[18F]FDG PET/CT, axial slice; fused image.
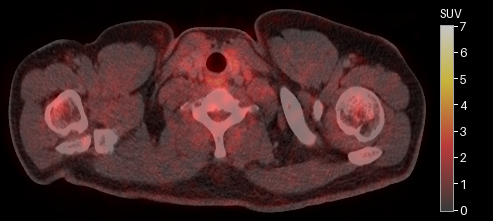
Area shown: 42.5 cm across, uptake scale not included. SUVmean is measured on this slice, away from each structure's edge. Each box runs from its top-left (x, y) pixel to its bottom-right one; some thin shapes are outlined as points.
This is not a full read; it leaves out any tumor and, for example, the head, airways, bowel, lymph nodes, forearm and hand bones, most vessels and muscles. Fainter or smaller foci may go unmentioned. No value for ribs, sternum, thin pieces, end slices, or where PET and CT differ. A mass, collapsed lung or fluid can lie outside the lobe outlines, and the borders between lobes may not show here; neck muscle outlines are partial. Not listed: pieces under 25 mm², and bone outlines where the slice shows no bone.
The slice passes through the lower neck.
| Structure | Location | Uptake |
|---|---|---|
| left thyroid lobe | (231, 59) to (238, 76) | - |
| right thyroid lobe | (192, 51) to (203, 70) | - |
| left deep back muscles (part) | (226, 125) to (251, 160) | SUVmean about 1.2 |
| right deep back muscles (part) | (180, 124) to (210, 158) | SUVmean about 1.1 |
| left clavicle | outline (283, 87) (296, 99) (304, 122) (319, 136) (318, 142) (308, 145) (293, 130) (281, 98) | SUVmean about 0.6 |
| right clavicle | (93, 130) to (119, 152) | SUVmean about 0.8 |
| left humerus | (336, 87) to (383, 142) | SUVmean about 1.3 |
| right humerus | (45, 89) to (87, 136) | SUVmean about 1.4 |
| left scapula | (349, 145) to (380, 164) and (313, 102) to (321, 120) | SUVmean about 1.2 |
| right scapula | (57, 132) to (91, 153) | SUVmean about 1.1 |
| cervical vertebra | outline (215, 90) (227, 92) (236, 99) (238, 109) (251, 105) (257, 107) (256, 111) (246, 111) (242, 118) (228, 125) (222, 133) (224, 155) (217, 157) (214, 135) (208, 125) (198, 120) (191, 109) (180, 108) (185, 102) (197, 109) (201, 107) (202, 102) (198, 99) | SUVmean about 1.6 |
There is a focus of increased uptake in the lower neck, near the midline, in front of the spine (peak SUV 3.0 in this picture), at (215, 80) to (221, 84).